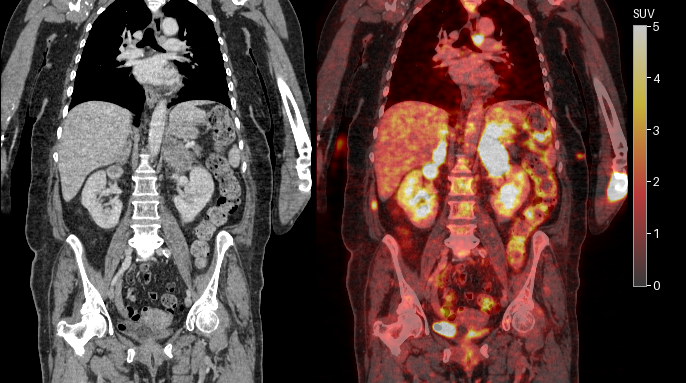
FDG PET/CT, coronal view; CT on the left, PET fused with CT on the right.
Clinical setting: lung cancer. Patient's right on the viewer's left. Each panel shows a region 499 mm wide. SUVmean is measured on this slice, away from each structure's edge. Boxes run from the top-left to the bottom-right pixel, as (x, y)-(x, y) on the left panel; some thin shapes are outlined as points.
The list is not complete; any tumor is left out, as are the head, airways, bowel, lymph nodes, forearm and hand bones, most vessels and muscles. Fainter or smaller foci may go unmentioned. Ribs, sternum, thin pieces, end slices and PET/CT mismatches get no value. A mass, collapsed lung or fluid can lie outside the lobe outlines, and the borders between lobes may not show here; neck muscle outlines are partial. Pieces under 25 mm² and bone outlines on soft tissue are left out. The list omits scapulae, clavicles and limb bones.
The plane lies in the middle of the trunk.
The left adrenal gland is at (164, 154)-(168, 165). Right adrenal gland at (119, 141)-(131, 163). The left kidney is at (173, 167)-(213, 221), SUVmean 4.7. Right kidney (82, 166)-(121, 228): SUVmean 4.0. Liver (58, 101)-(130, 201): SUVmean 2.1 outside the focus. Left lower lobe, (167, 79)-(229, 107), SUVmean 0.7. The right lower lobe is at (68, 68)-(144, 124), SUVmean 0.7. The right middle lobe is at (74, 57)-(123, 85), SUVmean 0.6. Left upper lobe, (163, 0)-(227, 88), SUVmean 0.6. The right upper lobe is at (80, 0)-(150, 61), SUVmean 0.5. The pancreas is at (181, 147)-(201, 161). Spleen (171, 102)-(204, 123) and (229, 146)-(239, 166): SUVmean 2.3. Stomach (168, 113)-(198, 138): SUVmean 4.1; in or next to it: peak above SUV 5, the top of the scale. The left atrium is at (135, 57)-(168, 83), SUVmean 1.5. Aorta (147, 101)-(165, 160) and (162, 18)-(177, 34): SUVmean 1.9. The left iliac or femoral artery is at (162, 247)-(170, 255) and (185, 289)-(189, 296). Right iliac or femoral artery: outline (126, 256) (130, 256) (128, 266) (116, 278) (114, 285) (110, 286) (112, 278) (121, 268) (122, 262). The left iliac or femoral vein is at (183, 296)-(190, 306) and (155, 247)-(162, 255). Right iliac or femoral vein: (124, 244)-(131, 255) and (108, 287)-(114, 299). Portal and splenic vein: (183, 141)-(193, 148). The pulmonary artery is at (122, 44)-(142, 58) and (163, 39)-(180, 51), SUVmean 1.4. Left gluteus medius, (226, 248)-(246, 310), SUVmean 0.8. The right gluteus medius is at (52, 246)-(73, 320), SUVmean 0.9. Left gluteus minimus, (218, 268)-(232, 311), SUVmean 0.6. The right gluteus minimus is at outline (76, 272) (81, 277) (83, 289) (81, 307) (78, 312) (63, 318) (71, 309) (75, 298), SUVmean 0.8. Left iliopsoas, outline (162, 206) (184, 239) (193, 277) (198, 276) (209, 267) (214, 250) (217, 252) (215, 271) (203, 289) (201, 296) (196, 300) (192, 300) (190, 291) (183, 282) (165, 238) (162, 226) and (210, 325)-(226, 350), SUVmean 1.0. The right iliopsoas is at outline (127, 209) (128, 231) (126, 232) (125, 244) (114, 273) (107, 285) (106, 294) (102, 298) (88, 279) (84, 271) (82, 258) (85, 258) (94, 271) (100, 274) (103, 273) (108, 247) and (82, 347)-(89, 360), SUVmean 1.1. Left hip bone outline (221, 231) (225, 231) (231, 236) (232, 244) (224, 252) (218, 269) (217, 288) (215, 289) (217, 306) (213, 309) (202, 311) (196, 324) (195, 322) (193, 328) (188, 330) (185, 325) (188, 312) (202, 296) (216, 271) (216, 264) (218, 263) (218, 241) (216, 239) and (163, 343)-(170, 357): SUVmean 1.4. The right hip bone is at outline (71, 234) (79, 241) (83, 271) (100, 297) (109, 316) (111, 333) (97, 316) (83, 315) (80, 311) (85, 301) (85, 296) (82, 276) (77, 266) (75, 254) (65, 240) and (127, 349)-(134, 361), SUVmean 1.4. Vertebrae (parts of 7 levels), (157, 0)-(164, 2) and (148, 2)-(159, 8) and (136, 155)-(153, 171) and (132, 176)-(156, 195) and (132, 201)-(157, 218) and (129, 224)-(161, 241) and (129, 241)-(162, 255), SUVmean 2.5. The right ribs are at (96, 7)-(104, 12) and (86, 24)-(90, 30) and (80, 40)-(84, 46) and (75, 55)-(79, 62) and (70, 71)-(74, 79) and (68, 87)-(71, 95) and (63, 106)-(67, 116) and (57, 127)-(60, 138) and (53, 152)-(56, 161). Left ribs at (190, 0)-(196, 3) and (208, 15)-(215, 21) and (218, 38)-(222, 43) and (222, 54)-(227, 60) and (226, 68)-(229, 75) and (228, 82)-(231, 90) and (230, 98)-(234, 108) and (235, 117)-(239, 128) and (239, 140)-(242, 148) and (243, 162)-(245, 171).
On PET there is increased uptake at (183, 183)-(203, 208) and (201, 173)-(204, 178), in or next to the left kidney (highest among them: peak above SUV 5, the top of the scale). On PET there is increased uptake at (88, 177)-(98, 196), (91, 189)-(116, 216) and (106, 141)-(129, 178), in or next to the right kidney (brightest of these: peak above SUV 5, the top of the scale).
There is a focus of increased uptake at the level of the abdomen, 25 cm left of the midline (peak above SUV 5, the top of the scale), at (291, 172)-(311, 200). A focus of increased uptake lies in the chest, near the midline, next to the pulmonary artery and the aorta, at (155, 34)-(166, 45); peak above SUV 5, the top of the scale. A focus of increased uptake lies at the edge of the liver, at (124, 130)-(130, 133); peak above SUV 5, the top of the scale.
There is increased uptake outside the named organs at (201, 239)-(206, 241) (peak SUV 4.5 in this picture). Uptake is also increased at (161, 132)-(193, 175), (116, 322)-(138, 335), (218, 131)-(232, 140), (210, 211)-(215, 216) and (152, 331)-(159, 336) (brightest of these: peak above SUV 5, the top of the scale).